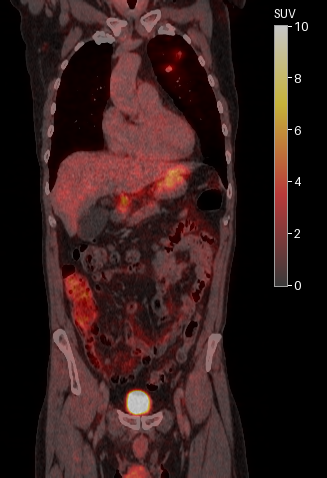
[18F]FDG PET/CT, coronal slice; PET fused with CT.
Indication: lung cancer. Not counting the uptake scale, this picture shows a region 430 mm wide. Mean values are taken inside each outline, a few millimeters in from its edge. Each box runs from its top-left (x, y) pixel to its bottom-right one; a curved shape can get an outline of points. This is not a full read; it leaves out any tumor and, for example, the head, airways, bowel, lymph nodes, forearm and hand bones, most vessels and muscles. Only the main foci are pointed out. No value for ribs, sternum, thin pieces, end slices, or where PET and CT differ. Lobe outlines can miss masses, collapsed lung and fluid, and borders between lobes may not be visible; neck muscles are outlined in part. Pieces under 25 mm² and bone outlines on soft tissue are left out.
The plane lies in the front part of the trunk.
Urinary bladder (126, 394) to (151, 413): peak above SUV 10, the top of the scale. Gallbladder (77, 206) to (107, 239): SUVmean 0.4. Liver (50, 152) to (191, 235): SUVmean 2.1. Left lower lobe: (204, 156) to (226, 186). The right lower lobe is at (49, 159) to (60, 188) and (67, 144) to (88, 153). The right middle lobe is at (48, 101) to (105, 164), SUVmean 0.4. The left upper lobe is at (147, 36) to (224, 158), SUVmean 0.6. The right upper lobe is at (57, 41) to (111, 102), SUVmean 0.4. Pancreas (127, 202) to (166, 224): SUVmean 1.6. Stomach (155, 172) to (186, 198): SUVmean 3.0; in or next to it: peak SUV 5.6 in this picture. The left thyroid lobe is at (130, 0) to (147, 18), SUVmean 1.7. The right thyroid lobe is at (115, 0) to (129, 16), SUVmean 1.4. Myocardium (150, 111) to (196, 156): SUVmean 1.9. Right atrium, (100, 107) to (130, 153), SUVmean 1.5. The left ventricle is at (167, 122) to (192, 151), SUVmean 1.6. Right ventricle (127, 103) to (175, 160): SUVmean 1.7. Aorta, (110, 54) to (140, 117), SUVmean 1.6. Left femoral artery at (183, 416) to (189, 430). Left external iliac or femoral artery at (177, 388) to (182, 396). Right external iliac artery at (100, 381) to (104, 391). The left external iliac or femoral vein is at (173, 392) to (182, 426). The right external iliac or femoral vein is at (101, 388) to (108, 408). Right femoral vein: (98, 418) to (104, 430). Portal and splenic vein: (115, 186) to (121, 192). Pulmonary artery (136, 82) to (158, 104): SUVmean 1.5. The right gluteus medius is at (51, 360) to (58, 383), SUVmean 1.0. Left gluteus minimus: (212, 352) to (217, 361). The right gluteus minimus is at (57, 351) to (67, 389), SUVmean 1.1. The left iliopsoas is at (185, 347) to (209, 423), SUVmean 1.1. Right iliopsoas, (73, 354) to (100, 428), SUVmean 1.2. Left ilium (206, 334) to (220, 370): SUVmean 1.1. The left pubic bone is at (141, 412) to (161, 430), SUVmean 1.2. The right ilium is at outline (59, 328) (63, 330) (67, 337) (72, 359) (74, 360) (80, 390) (78, 395) (75, 395) (71, 389) (67, 358) (57, 346) (57, 343) (54, 342) (53, 334), SUVmean 1.1. The right pubic bone is at (117, 411) to (138, 428), SUVmean 1.2. Left clavicle, (141, 9) to (159, 31), SUVmean 1.2. Right clavicle, (106, 17) to (126, 36), SUVmean 1.2. Right ribs: (92, 32) to (111, 44) and (75, 43) to (83, 50) and (61, 60) to (67, 68) and (54, 79) to (60, 89) and (51, 103) to (55, 113) and (48, 126) to (53, 136) and (45, 150) to (49, 160) and (45, 182) to (48, 192) and (49, 216) to (55, 226). Left ribs at (158, 24) to (174, 35) and (183, 36) to (189, 44) and (197, 56) to (203, 65) and (207, 75) to (213, 85) and (216, 101) to (221, 111) and (221, 126) to (226, 136) and (225, 150) to (229, 162) and (227, 184) to (231, 198).
Focal uptake in the region below the hip bones, near the midline, at (126, 471) to (138, 477): peak SUV 4.6 in this picture. There is a focus of increased uptake in the region below the hip bones, near the midline (peak SUV 4.3 in this picture), at (139, 467) to (141, 470). A focus of increased uptake lies in the left lung field, in or next to the left upper lobe, at (166, 66) to (173, 70); peak SUV 4.0 in this picture.
There is increased uptake outside the named organs at (68, 277) to (89, 299) and (76, 317) to (87, 323) (highest among them: peak SUV 4.8 in this picture).